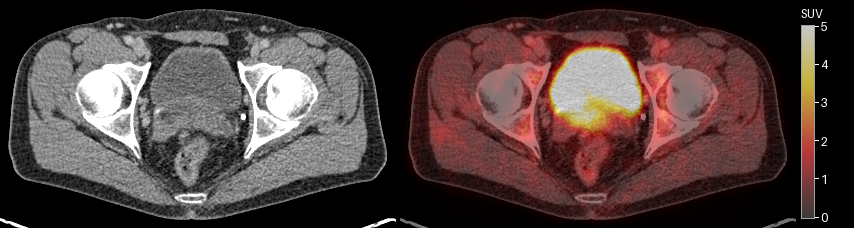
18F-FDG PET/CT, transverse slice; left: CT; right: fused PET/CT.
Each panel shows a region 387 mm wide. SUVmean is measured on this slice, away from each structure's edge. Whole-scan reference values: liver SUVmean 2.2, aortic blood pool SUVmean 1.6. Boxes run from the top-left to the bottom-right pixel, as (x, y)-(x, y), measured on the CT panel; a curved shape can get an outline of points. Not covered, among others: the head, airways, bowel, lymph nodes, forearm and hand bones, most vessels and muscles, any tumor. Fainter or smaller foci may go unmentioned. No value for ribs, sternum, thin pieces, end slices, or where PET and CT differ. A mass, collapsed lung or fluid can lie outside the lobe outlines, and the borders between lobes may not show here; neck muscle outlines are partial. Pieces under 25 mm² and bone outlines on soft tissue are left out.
The slice passes through the pelvis.
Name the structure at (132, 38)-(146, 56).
Right external iliac or femoral vein.
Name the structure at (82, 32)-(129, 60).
Right iliopsoas, SUVmean 0.8.
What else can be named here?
Urinary bladder: (151, 47)-(239, 114); peak above SUV 5, the top of the scale
Right external iliac or femoral artery: (124, 35)-(132, 43)
Left gluteus minimus: (316, 81)-(332, 119)
Left iliopsoas: (262, 38)-(309, 63); SUVmean 0.8
Right femur: (76, 69)-(122, 116); SUVmean 0.4
Right gluteus medius: (28, 63)-(61, 126); SUVmean 0.8
Left gluteus medius: (330, 123)-(341, 129)
Left femur: (266, 69)-(317, 120); SUVmean 0.5
Left external iliac or femoral vein: (250, 43)-(260, 56)
Left hip bone around the acetabulum: outline (238, 63) (277, 66) (269, 83) (267, 79) (260, 87) (261, 103) (265, 109) (268, 103) (282, 117) (297, 121) (297, 125) (262, 143) (249, 156) (245, 150) (252, 140) (255, 115) (249, 90) (239, 76); SUVmean 1.5
Left gluteus maximus: (216, 127)-(363, 200); SUVmean 0.6
Right hip bone around the acetabulum: (87, 63)-(149, 153); SUVmean 1.2
Right gluteus minimus: (56, 87)-(81, 120)
Coccyx or lowest sacrum: (178, 194)-(204, 202)
Right gluteus maximus: (33, 126)-(166, 202); SUVmean 0.8
Left external iliac or femoral artery: (261, 38)-(269, 46)